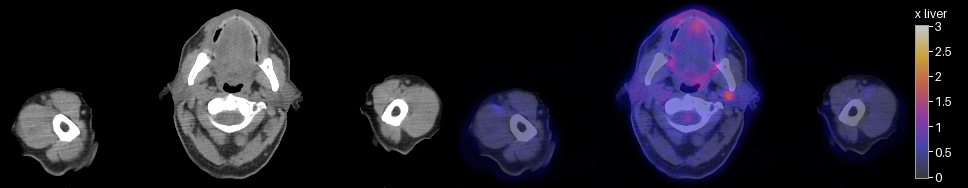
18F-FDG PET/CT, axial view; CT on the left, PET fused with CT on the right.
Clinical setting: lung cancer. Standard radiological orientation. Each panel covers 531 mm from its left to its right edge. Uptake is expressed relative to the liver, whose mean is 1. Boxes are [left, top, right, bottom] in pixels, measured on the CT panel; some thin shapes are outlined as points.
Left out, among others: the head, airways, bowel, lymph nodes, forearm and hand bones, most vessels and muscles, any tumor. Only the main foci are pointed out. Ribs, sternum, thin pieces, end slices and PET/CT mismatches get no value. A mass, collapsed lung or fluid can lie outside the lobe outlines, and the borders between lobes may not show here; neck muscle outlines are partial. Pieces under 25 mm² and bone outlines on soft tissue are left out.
Level of the upper cervical spine.
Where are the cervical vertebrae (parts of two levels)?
Outline 238,97 255,104 262,102 265,108 255,112 257,106 254,104 249,115 250,119 244,126 233,131 224,131 213,123 226,126 239,125 246,118 237,105 and [208, 99, 222, 113] and [223, 100, 234, 109].
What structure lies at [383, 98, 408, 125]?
Left humerus, about 0.2 x liver.
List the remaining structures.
Right humerus: [52, 114, 78, 140]; about 0.2 x liver
Focal uptake at the level of the upper neck, far left of the midline, at [268, 91, 275, 99]: up to 1.9 x liver.